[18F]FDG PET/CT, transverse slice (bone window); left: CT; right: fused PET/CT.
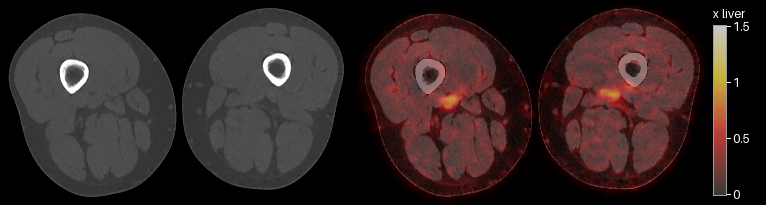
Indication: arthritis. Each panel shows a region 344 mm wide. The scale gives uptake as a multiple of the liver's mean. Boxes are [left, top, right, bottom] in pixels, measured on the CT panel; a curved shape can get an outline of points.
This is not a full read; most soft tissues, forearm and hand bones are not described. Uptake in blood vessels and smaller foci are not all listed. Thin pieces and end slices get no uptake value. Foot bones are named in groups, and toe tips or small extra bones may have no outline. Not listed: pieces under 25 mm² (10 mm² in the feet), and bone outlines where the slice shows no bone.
Thighs.
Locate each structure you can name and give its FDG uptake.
Structures:
Left femur: [263, 51, 291, 86]; mean uptake 0.1 times the liver's
Right femur: [59, 58, 88, 93]; mean uptake 0.1 times the liver's